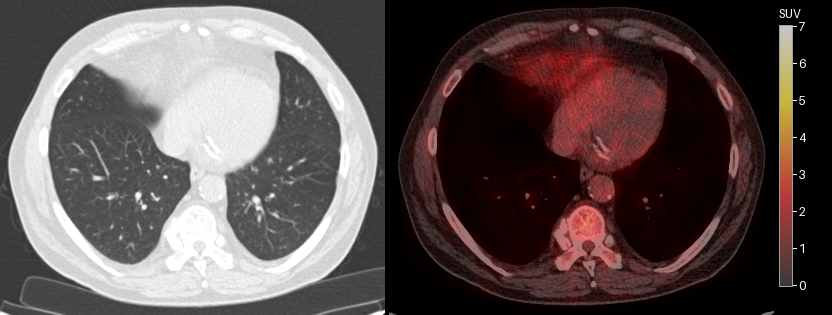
PET/CT with FDG, transverse slice (lung window); left: CT; right: fused PET/CT.
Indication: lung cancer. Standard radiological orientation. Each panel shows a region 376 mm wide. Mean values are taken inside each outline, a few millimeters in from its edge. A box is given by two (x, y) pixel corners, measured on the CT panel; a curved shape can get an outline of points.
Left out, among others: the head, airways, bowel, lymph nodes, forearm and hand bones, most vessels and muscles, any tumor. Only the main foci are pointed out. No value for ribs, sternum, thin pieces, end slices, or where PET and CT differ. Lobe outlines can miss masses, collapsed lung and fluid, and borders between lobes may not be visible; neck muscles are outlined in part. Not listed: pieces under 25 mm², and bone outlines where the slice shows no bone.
Thoracic level.
| Structure | Location | Uptake |
|---|---|---|
| lower lobe of the left lung | (226, 133)-(340, 260) | mean SUV 0.3 |
| lower lobe of the right lung | (49, 119)-(189, 264) | mean SUV 0.3 |
| middle lobe of the right lung | (52, 64)-(162, 130) | mean SUV 0.2 |
| upper lobe of the left lung | (270, 51)-(340, 143) | mean SUV 0.3 |
| heart muscle | outline (254, 77) (267, 78) (277, 87) (280, 95) (278, 119) (269, 142) (257, 155) (244, 162) (231, 163) (224, 158) (250, 147) (267, 125) (272, 107) (269, 86) (254, 84) (208, 142) (204, 128) (230, 95) | mean SUV 1.2 |
| left atrium | (205, 150)-(221, 161) | - |
| right atrium | (164, 100)-(200, 154) | mean SUV 1.6 |
| left ventricle | (209, 84)-(271, 156) | mean SUV 1.1 |
| right ventricle | (182, 69)-(248, 128) | mean SUV 1.7 |
| aorta | (199, 174)-(225, 201) | mean SUV 1.5 |
| IVC | (163, 138)-(175, 155) | - |
| left paraspinal muscles | (206, 264)-(252, 289) | mean SUV 0.7 |
| right paraspinal muscles | (146, 265)-(198, 290) | mean SUV 0.7 |
| vertebrae (parts of two levels) | (169, 207)-(231, 269) and (193, 261)-(205, 275) | mean SUV 2.3 |
| right ribs | (55, 70)-(71, 97) and (39, 128)-(48, 155) and outline (55, 204) (65, 213) (95, 257) (106, 267) (123, 275) (112, 274) (96, 263) (73, 240) (59, 220) and (167, 235)-(181, 250) | - |
| left ribs | (329, 85)-(343, 109) and (340, 145)-(348, 177) and outline (327, 219) (328, 224) (317, 243) (297, 263) (280, 272) (266, 270) (285, 264) and (216, 236)-(224, 246) | - |